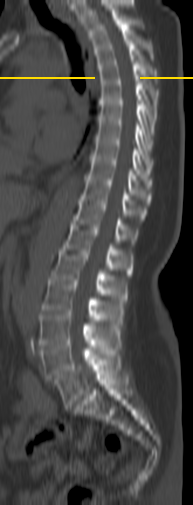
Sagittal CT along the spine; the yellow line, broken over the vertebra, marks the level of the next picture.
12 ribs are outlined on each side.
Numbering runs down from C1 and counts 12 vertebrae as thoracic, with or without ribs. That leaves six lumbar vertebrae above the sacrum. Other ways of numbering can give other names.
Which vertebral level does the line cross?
The slice is at T5.
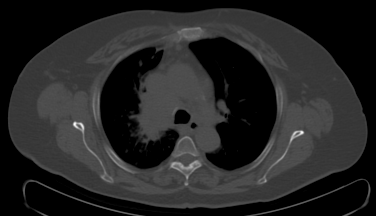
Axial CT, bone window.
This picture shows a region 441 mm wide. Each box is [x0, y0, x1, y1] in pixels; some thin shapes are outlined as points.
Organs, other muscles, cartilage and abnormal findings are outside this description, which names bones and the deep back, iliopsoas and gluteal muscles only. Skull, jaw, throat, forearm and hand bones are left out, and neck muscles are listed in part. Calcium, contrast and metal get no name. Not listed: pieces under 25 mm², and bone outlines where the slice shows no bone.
T5 vertebra: [175, 137, 197, 156] and [170, 162, 201, 178]. Left 3rd rib at [240, 41, 263, 63]. The left 4th rib is at [276, 86, 282, 114]. Left 5th rib at [247, 139, 273, 170]. Right 3rd rib: [114, 49, 133, 64]. Right 4th rib: [93, 90, 99, 125]. Right 5th rib at [105, 147, 135, 173]. Sternum: [178, 27, 202, 40]. The left scapula is at outline 296,130 301,130 303,133 291,141 283,157 267,172 266,180 259,183 258,180 284,153 291,134. The right scapula is at outline 74,121 83,124 86,144 101,161 105,171 111,176 112,181 107,181 101,177 103,169 98,159 86,147 82,133 73,125. Left deep back muscles at [191, 171, 217, 186]. Right deep back muscles at [155, 171, 182, 186].